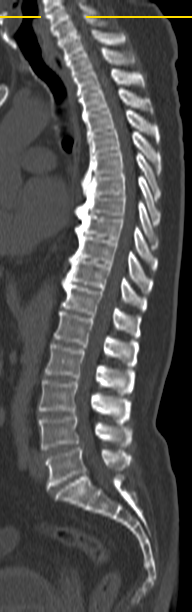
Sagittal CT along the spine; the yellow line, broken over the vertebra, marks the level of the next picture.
The line runs through the body of C5.
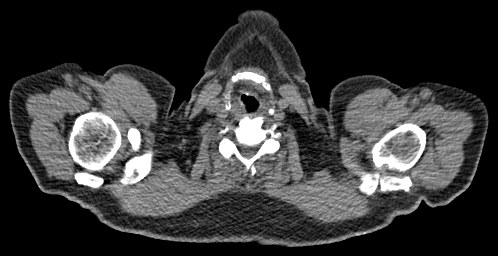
CT, axial slice, soft-tissue window.
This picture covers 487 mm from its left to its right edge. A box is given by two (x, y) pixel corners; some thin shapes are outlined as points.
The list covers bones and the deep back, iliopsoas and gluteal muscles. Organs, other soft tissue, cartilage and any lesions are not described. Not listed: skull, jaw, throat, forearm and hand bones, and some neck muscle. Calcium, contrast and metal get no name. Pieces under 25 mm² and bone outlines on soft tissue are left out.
On this slice:
- C5: (235, 118)-(279, 143) and (258, 140)-(279, 154) and (220, 126)-(228, 132) and (251, 166)-(254, 174)
- Part of C6: outline (223, 140) (228, 140) (230, 141) (230, 142) (232, 144) (233, 144) (233, 145) (235, 147) (236, 147) (237, 152) (239, 153) (239, 155) (241, 156) (242, 158) (244, 158) (245, 160) (251, 160) (252, 158) (253, 158) (254, 156) (256, 155) (258, 152) (260, 151) (260, 149) (261, 149) (263, 146) (263, 144) (265, 144) (266, 143) (270, 143) (268, 143) (267, 145) (263, 146) (262, 147) (261, 151) (257, 153) (257, 154) (259, 155) (258, 155) (256, 159) (255, 159) (253, 161) (253, 162) (252, 162) (250, 164) (250, 165) (248, 166) (246, 165) (246, 164) (244, 162) (243, 162) (243, 161) (241, 159) (240, 159) (240, 158) (238, 157) (238, 156) (236, 154) (235, 154) (234, 152) (232, 152) (231, 154) (228, 156) (228, 157) (226, 157) (225, 155) (223, 155) (222, 154) (222, 152) (220, 151) (220, 143) (221, 143)
- Left clavicle: (359, 174)-(378, 193)
- Right clavicle: (121, 152)-(151, 183)
- Left humerus: (372, 123)-(425, 172)
- Right humerus: (69, 112)-(121, 170)
- Left scapula: (379, 172)-(410, 190)
- Right scapula: (76, 171)-(102, 187) and (128, 129)-(140, 150)
- Left paraspinal muscles (part): (255, 160)-(279, 186)
- Right paraspinal muscles (part): (208, 160)-(236, 185)